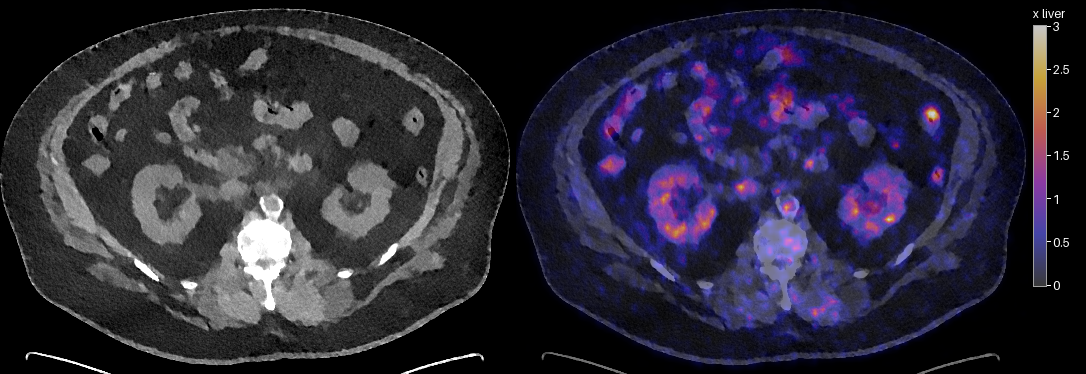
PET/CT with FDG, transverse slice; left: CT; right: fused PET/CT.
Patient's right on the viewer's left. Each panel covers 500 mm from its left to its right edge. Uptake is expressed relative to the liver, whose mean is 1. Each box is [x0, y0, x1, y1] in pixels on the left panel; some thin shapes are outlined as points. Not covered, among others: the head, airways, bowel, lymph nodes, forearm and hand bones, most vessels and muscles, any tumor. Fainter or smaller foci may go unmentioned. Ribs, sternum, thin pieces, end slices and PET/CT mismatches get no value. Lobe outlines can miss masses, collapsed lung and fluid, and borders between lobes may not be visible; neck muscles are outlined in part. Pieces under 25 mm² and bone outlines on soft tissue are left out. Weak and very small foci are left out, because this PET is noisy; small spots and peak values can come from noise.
Abdomen.
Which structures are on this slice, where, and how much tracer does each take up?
[{"structure": "left kidney", "location": "[322, 164, 395, 235]", "uptake": "mean uptake 1.0 times the liver's"}, {"structure": "right kidney", "location": "[132, 164, 200, 242]", "uptake": "mean uptake 1.2 times the liver's"}, {"structure": "pancreas", "location": "[218, 145, 257, 175]", "uptake": "mean uptake 0.3 times the liver's"}, {"structure": "aorta", "location": "[261, 196, 281, 213]", "uptake": "mean uptake 1.2 times the liver's"}, {"structure": "inferior vena cava", "location": "[221, 179, 246, 198]", "uptake": "mean uptake 1.2 times the liver's"}, {"structure": "left deep back muscles", "location": "[275, 271, 347, 324]", "uptake": "mean uptake 0.4 times the liver's"}, {"structure": "right deep back muscles", "location": "[194, 283, 263, 324]", "uptake": "mean uptake 0.3 times the liver's"}, {"structure": "left psoas", "location": "[294, 234, 308, 257]", "uptake": "mean uptake 0.1 times the liver's"}, {"structure": "right psoas", "location": "[221, 240, 237, 265]", "uptake": "mean uptake 0.3 times the liver's"}, {"structure": "vertebra", "location": "[238, 227, 291, 261] and outline 272,268 277,268 278,275 271,282 274,308 270,310 265,307 267,291 264,280 255,278 252,270 269,271"}, {"structure": "right ribs", "location": "[135, 261, 159, 282] and [181, 282, 197, 288]"}, {"structure": "left ribs", "location": "[378, 245, 396, 265] and [337, 271, 350, 277]"}]
On PET there is increased uptake at [370, 216, 377, 221], in or next to the left kidney (peak above 3 times the liver's mean, the top of the scale). Increased uptake in or close to the right kidney lies at [158, 231, 163, 236]; peak uptake 2.3 times the liver's mean.
Further areas of uptake in the abdomen or pelvis: [411, 109, 421, 119]; peak above 3 times the liver's mean, the top of the scale.